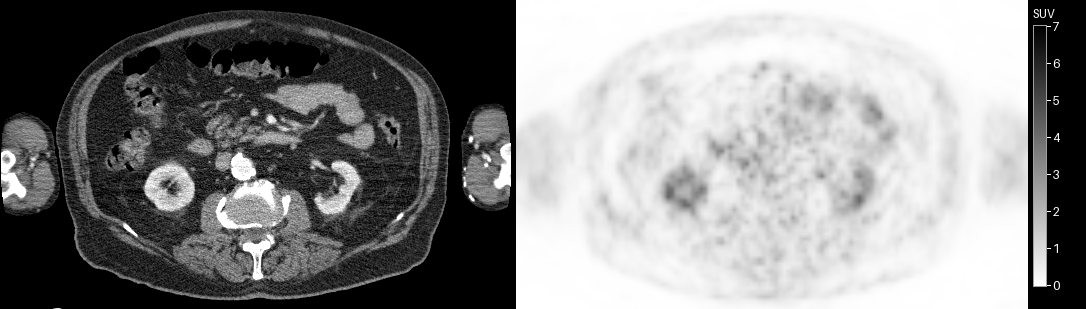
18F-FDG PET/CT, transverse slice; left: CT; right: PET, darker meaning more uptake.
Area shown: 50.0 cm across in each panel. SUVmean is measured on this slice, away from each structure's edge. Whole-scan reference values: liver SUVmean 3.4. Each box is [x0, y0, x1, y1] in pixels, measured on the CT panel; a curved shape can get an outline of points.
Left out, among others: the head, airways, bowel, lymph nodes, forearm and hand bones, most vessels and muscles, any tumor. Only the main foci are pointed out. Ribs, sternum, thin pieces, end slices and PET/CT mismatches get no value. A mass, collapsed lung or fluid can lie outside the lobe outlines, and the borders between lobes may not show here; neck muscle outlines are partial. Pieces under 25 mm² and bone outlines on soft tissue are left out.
The slice passes through the abdomen.
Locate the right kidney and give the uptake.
At [144, 164, 194, 211]; SUVmean 2.8, below the liver.
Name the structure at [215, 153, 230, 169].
Inferior vena cava.
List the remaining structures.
Left deep back muscles: [264, 241, 333, 280]; SUVmean 0.9
Right psoas: [201, 197, 220, 237]; SUVmean 1.3
Left psoas: [286, 192, 308, 231]; SUVmean 0.6
Pancreas: [206, 115, 253, 146]; SUVmean 1.1, well below the liver
Right deep back muscles: [180, 249, 250, 279]; SUVmean 0.9
Aorta: [231, 155, 254, 179]; SUVmean 1.8, below the liver
Right rib: [123, 224, 137, 236]
Left rib: [394, 213, 402, 222]
Vertebrae (parts of two levels): [217, 201, 223, 211] and [240, 224, 254, 228] and [243, 241, 270, 279]
Left kidney: [314, 161, 359, 214]; SUVmean 2.5, below the liver